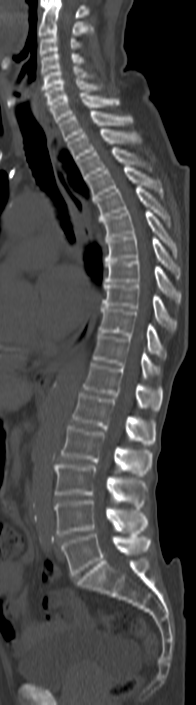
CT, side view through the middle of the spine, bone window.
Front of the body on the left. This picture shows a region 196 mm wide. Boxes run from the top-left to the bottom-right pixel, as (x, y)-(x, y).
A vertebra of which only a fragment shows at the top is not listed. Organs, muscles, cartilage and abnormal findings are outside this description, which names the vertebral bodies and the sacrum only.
C2: (39, 0)-(61, 35) (cut by the top edge). The C3 vertebra is at (40, 39)-(58, 53). C4 at (42, 57)-(58, 69). C5: (43, 72)-(60, 86). C6: (46, 88)-(63, 101). C7 at (51, 102)-(68, 118). The T1 vertebra is at (59, 119)-(80, 137). T2: (68, 137)-(91, 156). T3 at (78, 156)-(102, 176). T4 at (88, 173)-(113, 194). T5 at (98, 192)-(123, 215). T6: (104, 215)-(133, 236). T7 at (107, 237)-(136, 260). The T8 vertebra is at (107, 261)-(138, 281). T9: (106, 285)-(138, 306). T10 at (100, 309)-(136, 334). T11: (95, 336)-(128, 362). T12 at (85, 364)-(122, 393). L1: (73, 395)-(113, 425). The L2 vertebra is at (62, 427)-(103, 458). L3 at (56, 465)-(95, 494). L4 at (57, 501)-(94, 533). L5 at (62, 534)-(100, 572). Sacrum and coccyx: (76, 558)-(173, 695).